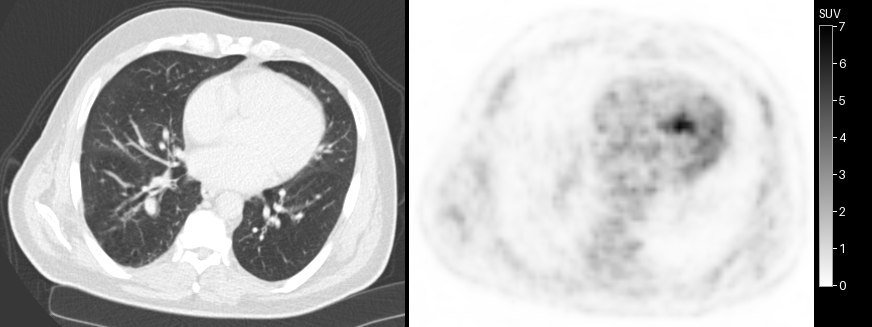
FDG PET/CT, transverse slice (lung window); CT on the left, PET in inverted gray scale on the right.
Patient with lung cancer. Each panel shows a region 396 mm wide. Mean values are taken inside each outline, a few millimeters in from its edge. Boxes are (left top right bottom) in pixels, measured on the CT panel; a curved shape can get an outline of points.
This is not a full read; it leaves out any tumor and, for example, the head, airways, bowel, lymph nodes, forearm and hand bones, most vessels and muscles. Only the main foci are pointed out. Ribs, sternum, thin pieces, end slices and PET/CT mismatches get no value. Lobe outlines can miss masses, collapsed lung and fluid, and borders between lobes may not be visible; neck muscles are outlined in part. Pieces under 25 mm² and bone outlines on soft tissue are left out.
The slice passes through the chest.
Structures:
- Left lower lobe: (232 170 351 281); SUVmean about 0.3
- Right lower lobe: (80 150 202 268); SUVmean about 0.4
- Right middle lobe: (81 52 245 174); SUVmean about 0.4
- Left upper lobe: outline 266,61 310,65 341,93 350,107 356,127 356,155 351,177 331,169 315,169 288,180 304,169 318,151 325,134 325,115 310,89 282,72 261,66 261,62; SUVmean about 0.3
- Right upper lobe: (103 50 177 88); SUVmean about 0.2
- Myocardium: outline 294,98 307,99 316,105 324,119 324,134 304,168 287,177 274,177 271,170 293,161 306,148 312,134 311,116 305,109 294,108 267,128 257,128 246,121 278,102; SUVmean about 2.9
- Left atrium: (194 145 270 188); SUVmean about 1.6
- Right atrium: (183 84 227 141); SUVmean about 1.6
- Left ventricle: (240 109 311 169); SUVmean about 2.7
- Right ventricle: (217 72 299 120); SUVmean about 1.4
- Aorta: (217 192 242 218) and (226 127 236 138); SUVmean about 1.6
- Left deep back muscles: (203 268 247 298); SUVmean about 1.0
- Right deep back muscles: (151 265 193 292); SUVmean about 0.9
- Right scapula: outline 37,202 46,206 54,214 60,232 70,248 59,239 52,226 40,213 36,206
- Sternum: (219 38 248 53)
- Vertebrae (parts of three levels): (181 212 225 249) and (211 253 219 257) and (181 255 219 272) and (194 282 197 291); SUVmean about 1.5
- Right ribs: (144 39 162 52) and outline 95,81 99,84 96,95 88,109 87,117 77,128 78,116 84,98 and (71 164 80 208) and outline 88,239 93,241 115,266 131,275 130,277 118,277 104,268 92,252 and (174 243 182 258)
- Left ribs: (349 92 364 138) and (343 175 359 217) and (221 242 229 262) and outline 328,246 327,255 321,265 302,283 290,291 274,291 282,289 289,279 302,272